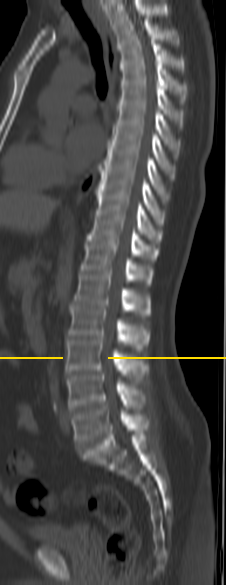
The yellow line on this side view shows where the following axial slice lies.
The line crosses the L3 vertebral body.
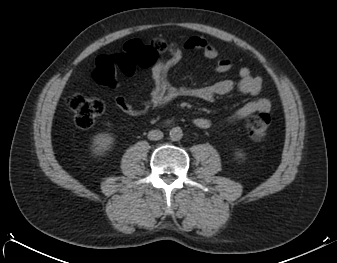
CT, axial slice, soft-tissue window.
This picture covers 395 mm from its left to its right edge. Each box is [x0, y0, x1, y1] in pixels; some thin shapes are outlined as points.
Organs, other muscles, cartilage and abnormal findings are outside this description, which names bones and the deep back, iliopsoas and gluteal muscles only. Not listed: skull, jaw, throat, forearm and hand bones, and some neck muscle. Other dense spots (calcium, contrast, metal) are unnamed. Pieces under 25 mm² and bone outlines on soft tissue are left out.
The L3 vertebra is at outline 166,145 186,153 188,166 185,176 206,190 183,182 180,187 175,186 170,190 168,204 163,187 154,186 150,181 139,182 152,173 150,163 154,151. The left deep back muscles are at [174, 190, 226, 231]. The right deep back muscles are at [108, 189, 164, 228]. Left psoas at [192, 145, 218, 180]. Right psoas: [121, 142, 147, 176].